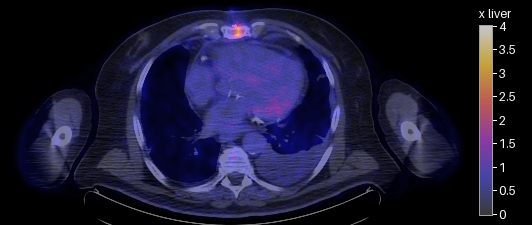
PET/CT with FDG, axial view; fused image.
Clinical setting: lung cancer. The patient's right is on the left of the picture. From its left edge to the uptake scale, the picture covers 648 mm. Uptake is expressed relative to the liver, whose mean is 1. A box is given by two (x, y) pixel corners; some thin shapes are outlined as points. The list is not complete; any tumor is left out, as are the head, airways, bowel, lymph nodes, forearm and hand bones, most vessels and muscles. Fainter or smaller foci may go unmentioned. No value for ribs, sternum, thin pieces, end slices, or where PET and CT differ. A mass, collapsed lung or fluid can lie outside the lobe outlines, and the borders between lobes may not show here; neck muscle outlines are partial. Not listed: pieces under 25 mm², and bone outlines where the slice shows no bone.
The slice passes through the chest.
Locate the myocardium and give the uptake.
Outline (278, 56) (295, 61) (301, 68) (303, 81) (290, 108) (280, 116) (266, 118) (260, 116) (255, 110) (270, 110) (286, 100) (295, 82) (293, 69) (288, 64) (276, 63) (252, 81) (244, 81) (237, 77) (255, 65); mean uptake 1.0 times the liver's.
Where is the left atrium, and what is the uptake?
At (207, 96)-(253, 132); mean uptake 0.7 times the liver's.
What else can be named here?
Right ribs: (137, 61)-(151, 91) and (134, 117)-(142, 146) and outline (146, 160) (148, 160) (164, 177) (166, 185) (153, 174) (148, 167) and outline (220, 169) (223, 173) (222, 178) (207, 190) (187, 190) (213, 182) (217, 178)
Right deep back muscles: (204, 188)-(232, 202); mean uptake 0.4 times the liver's
Right middle lobe: (140, 46)-(191, 125); mean uptake 0.3 times the liver's
Right ventricle: (213, 44)-(277, 76); mean uptake 0.7 times the liver's
Right humerus: (52, 126)-(71, 145); mean uptake 0.4 times the liver's
Vertebrae (parts of two levels): (222, 148)-(249, 174) and (242, 177)-(250, 183) and (222, 178)-(228, 183) and (222, 181)-(251, 196)
Right lower lobe: (145, 112)-(217, 182); mean uptake 0.3 times the liver's
Left upper lobe: (296, 80)-(329, 114) and (300, 51)-(320, 77); mean uptake 0.3 times the liver's
Left ventricle: (233, 64)-(294, 109); mean uptake 0.9 times the liver's
Left deep back muscles: (240, 187)-(270, 202); mean uptake 0.4 times the liver's
Aorta: (242, 132)-(265, 154); mean uptake 0.8 times the liver's
Left humerus: (401, 121)-(420, 140); mean uptake 0.3 times the liver's
Left lower lobe: (285, 112)-(329, 133) and (299, 133)-(311, 138); mean uptake 0.4 times the liver's
Right atrium: (184, 61)-(215, 105); mean uptake 0.8 times the liver's
Left ribs: (323, 62)-(333, 85) and (331, 107)-(338, 131) and outline (330, 147) (331, 150) (325, 162) (319, 171) (311, 179) (309, 179) (326, 151) and (249, 169)-(278, 189)
Sternum: (224, 25)-(250, 38)
There is a focus of increased uptake in the sternum (peak uptake 2.9 times the liver's mean), at (234, 24)-(240, 36).